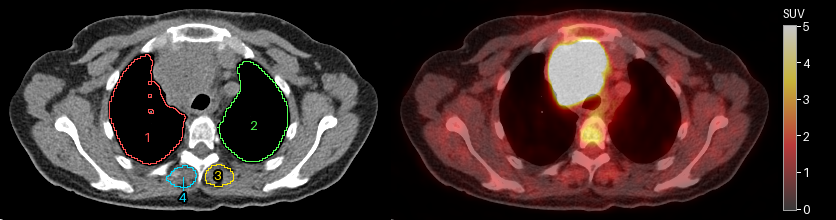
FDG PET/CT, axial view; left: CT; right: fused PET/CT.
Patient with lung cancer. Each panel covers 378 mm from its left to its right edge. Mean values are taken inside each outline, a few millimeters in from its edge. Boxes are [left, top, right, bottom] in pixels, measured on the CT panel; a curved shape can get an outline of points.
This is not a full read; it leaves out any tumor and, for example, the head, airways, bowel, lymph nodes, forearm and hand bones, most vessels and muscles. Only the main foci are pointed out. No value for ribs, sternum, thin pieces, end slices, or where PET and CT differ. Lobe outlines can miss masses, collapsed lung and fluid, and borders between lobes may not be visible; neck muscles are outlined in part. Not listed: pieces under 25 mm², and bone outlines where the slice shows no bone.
Thoracic level.
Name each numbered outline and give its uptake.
1: right upper lobe, SUVmean about 0.4
2: left upper lobe, SUVmean about 0.4
3: left deep back muscles, SUVmean about 1.6
4: right deep back muscles, SUVmean about 1.4
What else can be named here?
Left clavicle: [218, 43, 224, 48]
Left scapula: outline 326,114 332,115 336,123 323,131 315,150 300,169 299,175 305,181 294,186 265,189 268,183 285,176 305,156 315,140 319,122; SUVmean about 1.2
Right scapula: outline 61,115 66,115 74,124 84,151 109,176 126,181 130,190 93,185 98,179 95,169 79,152 73,139 55,127 55,120; SUVmean about 1.4
Sternum: [171, 23, 225, 43]
Vertebrae (parts of two levels): [194, 116, 212, 126] and [190, 124, 213, 149] and outline 188,153 199,159 207,158 213,153 218,156 218,160 204,168 199,180 197,168 183,160 183,156; SUVmean about 3.5
Right ribs: [106, 71, 118, 89] and [105, 122, 113, 138] and [117, 156, 132, 167] and [151, 165, 168, 174]
Left ribs: [245, 48, 253, 58] and [276, 76, 289, 95] and [287, 124, 295, 138] and [266, 158, 282, 169]
Increased uptake in the chest, near the midline, next to the right upper lobe and the sternum covers [157, 39, 217, 106] (peak over SUV 5, where the scale ends).